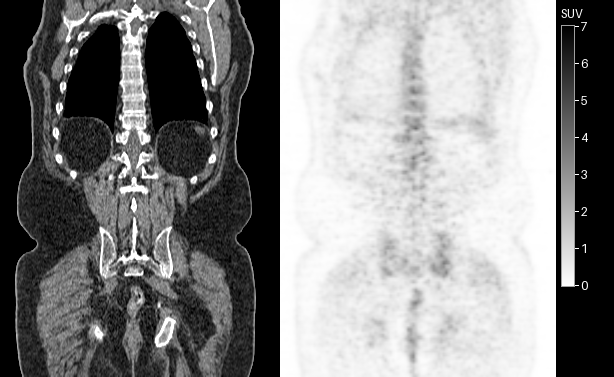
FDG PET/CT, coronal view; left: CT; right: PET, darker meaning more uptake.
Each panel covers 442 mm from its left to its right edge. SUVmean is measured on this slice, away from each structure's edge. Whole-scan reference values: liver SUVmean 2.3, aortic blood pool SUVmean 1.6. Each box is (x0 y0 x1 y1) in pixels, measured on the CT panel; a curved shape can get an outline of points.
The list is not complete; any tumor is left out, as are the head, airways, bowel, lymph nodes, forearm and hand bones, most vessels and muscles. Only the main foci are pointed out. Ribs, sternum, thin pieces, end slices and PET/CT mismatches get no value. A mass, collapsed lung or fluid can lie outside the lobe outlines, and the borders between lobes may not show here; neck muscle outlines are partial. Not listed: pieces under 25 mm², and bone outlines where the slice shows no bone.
The plane lies in the back part of the trunk.
Outlined structures:
Left lower lobe: (145 13 206 130); SUVmean 0.5, well below the liver
Right lower lobe: (65 26 119 128); SUVmean 0.6, well below the liver
Right upper lobe: (94 24 107 33)
Spleen: (195 128 203 134)
Left deep back muscles: (138 180 171 252) and (138 0 153 10); SUVmean 0.9
Right deep back muscles: (87 180 130 252) and (111 0 132 10); SUVmean 0.8
Left gluteus maximus: (193 251 229 376); SUVmean 0.8
Right gluteus maximus: (38 244 92 376); SUVmean 0.6
Left gluteus medius: (171 231 187 273); SUVmean 0.8
Right gluteus medius: (91 234 97 250)
Left ilium: (154 227 171 277); SUVmean 2.1
Left ischium: (155 317 174 346); SUVmean 1.4
Right ilium: (99 227 115 275); SUVmean 1.8
Right ischium: (94 326 102 338)
Sacrum: (105 246 163 277); SUVmean 1.6
Left scapula: outline 209,0 214,0 213,3 211,4 207,11 207,18 212,36 213,52 215,56 215,80 214,83 212,83 211,80 211,75 213,74 214,70 214,60 212,53 211,39 207,25 207,15 202,8 200,8 199,10 197,10 196,8 195,10 194,8 191,8 188,5 188,4 190,4 191,6 195,6 196,8 199,9 200,8 204,8 207,5
Right scapula: outline 87,11 87,16 81,23 73,26 70,30 69,38 66,40 68,28 63,20 63,17 65,17 68,21 78,21 80,17 81,19 85,16
Vertebrae (parts of 15 levels): (131 6 140 12) and (116 9 147 20) and (126 26 140 40) and (122 41 140 55) and (122 54 140 67) and (121 69 142 82) and (121 83 144 97) and (122 98 144 112) and (122 114 144 130) and (122 131 128 143) and (138 131 145 143) and outline 122,152 125,152 126,157 128,158 128,170 125,162 122,162 121,160 115,160 112,157 121,156 and (136 152 151 166) and (141 165 156 177) and (118 167 125 177) and (122 176 143 190) and (144 188 147 192) and (131 197 135 211) and (133 218 135 232) and (132 233 135 243); SUVmean 2.2
Right ribs: (90 11 112 23) and (118 23 124 27) and (77 32 87 40) and (70 49 76 57) and (65 64 70 72) and (60 83 64 93) and (56 103 62 113) and (52 128 57 140) and (116 133 120 142) and (55 154 61 162) and (70 171 75 177)
Left ribs: (149 11 156 16) and (181 15 189 23) and (142 24 146 31) and (188 32 195 38) and (192 45 199 53) and (197 60 202 68) and (202 79 206 89) and (206 101 211 113) and (211 128 215 138) and (147 135 149 142) and (209 154 215 162) and (190 176 196 183)